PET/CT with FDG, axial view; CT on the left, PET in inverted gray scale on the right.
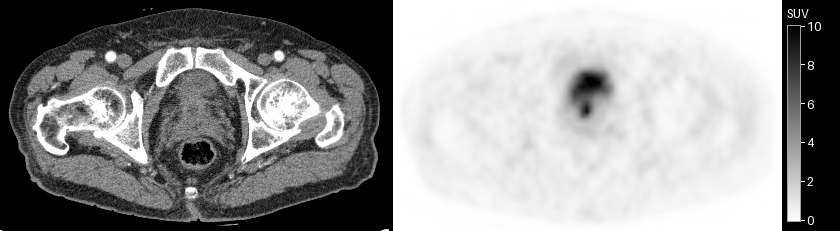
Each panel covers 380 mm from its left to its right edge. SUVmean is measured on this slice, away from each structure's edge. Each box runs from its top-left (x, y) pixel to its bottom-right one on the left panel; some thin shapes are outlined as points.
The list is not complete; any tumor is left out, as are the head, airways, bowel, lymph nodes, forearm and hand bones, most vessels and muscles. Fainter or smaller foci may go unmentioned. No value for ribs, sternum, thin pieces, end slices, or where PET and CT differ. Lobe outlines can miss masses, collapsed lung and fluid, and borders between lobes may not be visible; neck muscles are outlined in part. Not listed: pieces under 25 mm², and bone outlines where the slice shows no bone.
Pelvis.
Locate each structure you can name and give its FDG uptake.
Urinary bladder (176, 73) to (216, 96): peak above SUV 10, the top of the scale. The left femoral artery is at (273, 50) to (283, 60). Right femoral artery: (105, 52) to (115, 62). Left femoral vein at (258, 53) to (272, 65). Right femoral vein at (116, 53) to (131, 66). Left gluteus maximus, (216, 146) to (351, 205), SUVmean 0.7. The right gluteus maximus is at (41, 156) to (169, 208), SUVmean 0.7. Left iliopsoas, (283, 58) to (314, 83), SUVmean 0.7. The right iliopsoas is at (73, 66) to (108, 85), SUVmean 0.9. The left hip bone is at outline (199, 47) (221, 50) (236, 66) (265, 78) (266, 82) (252, 101) (255, 112) (259, 114) (258, 107) (260, 114) (273, 126) (295, 127) (297, 132) (285, 142) (242, 163) (249, 142) (249, 120) (244, 100) (246, 86) (240, 79) (234, 85) (227, 85) (211, 72) (198, 68) (195, 58), SUVmean 1.1. Right acetabulum and ischium, outline (133, 90) (141, 98) (140, 134) (146, 153) (145, 163) (138, 162) (95, 134) (120, 123) (133, 111), SUVmean 1.0. Right pubic bone (155, 47) to (192, 86): SUVmean 1.8. Coccyx or lowest sacrum at (186, 187) to (197, 197). The left femur is at (257, 79) to (344, 146), SUVmean 0.5. The right femur is at (33, 86) to (126, 154), SUVmean 0.6.
Increased uptake in or close to the urinary bladder lies at (175, 69) to (218, 118); peak above SUV 10, the top of the scale.